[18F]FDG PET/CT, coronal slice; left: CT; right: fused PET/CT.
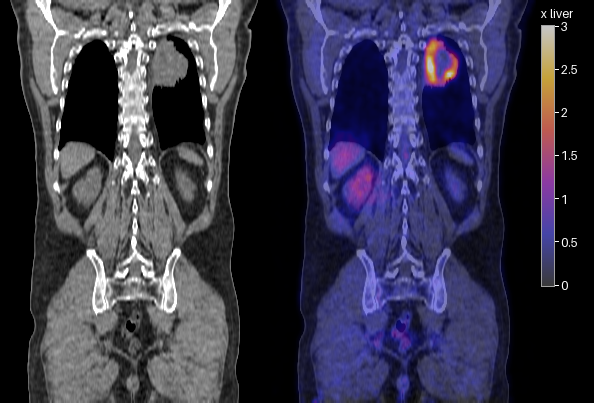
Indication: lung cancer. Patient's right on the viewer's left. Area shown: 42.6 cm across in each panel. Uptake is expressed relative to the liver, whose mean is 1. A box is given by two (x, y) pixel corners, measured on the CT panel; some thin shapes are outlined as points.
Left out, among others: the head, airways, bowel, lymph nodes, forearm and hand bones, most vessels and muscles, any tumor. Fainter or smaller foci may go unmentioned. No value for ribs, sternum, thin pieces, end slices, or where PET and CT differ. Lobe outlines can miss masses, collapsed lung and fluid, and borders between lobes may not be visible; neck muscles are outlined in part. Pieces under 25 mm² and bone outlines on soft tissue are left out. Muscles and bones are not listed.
The plane lies in the back part of the trunk.
Left kidney: (177, 172)-(194, 199). Right kidney: (73, 169)-(99, 202). Liver, (62, 144)-(94, 177), mean uptake on this slice 1.0 times the whole liver's mean. The left lower lobe is at (152, 41)-(204, 149), mean uptake 0.3 times the liver's. Right lower lobe, (59, 50)-(117, 158), mean uptake 0.3 times the liver's. Left upper lobe at (167, 37)-(181, 46). Right upper lobe at (78, 41)-(105, 58). The spleen is at (180, 150)-(201, 165).
An area of increased uptake lies in the chest, left of the midline, next to the left lower lobe, covering (155, 41)-(187, 83); peak above 3 times the liver's mean, the top of the scale.